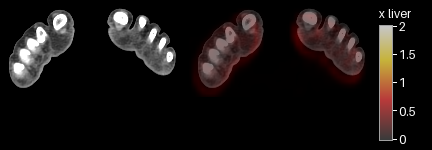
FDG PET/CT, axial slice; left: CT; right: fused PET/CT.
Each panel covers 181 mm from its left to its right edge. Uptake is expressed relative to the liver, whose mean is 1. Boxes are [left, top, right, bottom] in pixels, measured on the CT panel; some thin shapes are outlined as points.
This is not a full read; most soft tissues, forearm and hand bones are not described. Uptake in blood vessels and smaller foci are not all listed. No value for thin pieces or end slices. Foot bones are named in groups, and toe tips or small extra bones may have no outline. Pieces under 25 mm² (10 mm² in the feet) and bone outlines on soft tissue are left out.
Ankle or foot level.
The right metatarsal and toe bones are at outline 38,27 41,27 46,35 29,55 28,61 23,63 21,73 17,74 14,65 21,61 20,52 27,47 28,40 37,38 and [53, 14, 66, 30]. The left toe bones are at [114, 12, 127, 25] and [148, 28, 155, 42] and [158, 38, 165, 50] and [140, 18, 145, 27] and [167, 52, 172, 61].